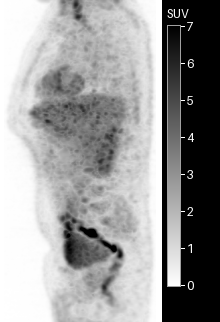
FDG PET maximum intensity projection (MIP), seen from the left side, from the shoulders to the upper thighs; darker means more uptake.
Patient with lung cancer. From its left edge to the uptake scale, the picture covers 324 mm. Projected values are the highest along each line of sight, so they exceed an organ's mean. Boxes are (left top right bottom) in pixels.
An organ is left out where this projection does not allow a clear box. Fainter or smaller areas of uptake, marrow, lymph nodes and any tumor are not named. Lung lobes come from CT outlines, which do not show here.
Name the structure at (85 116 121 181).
Kidney region, peak SUV 5.8 in this picture.
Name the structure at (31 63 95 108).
Heart, peak SUV 5.3 in this picture.
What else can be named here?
Liver: (28 93 128 181); projected value about SUV 3.6
Urinary bladder: (62 230 109 270); peak above SUV 7, the top of the scale
Focal uptake at the level of the lower neck, at (71 0 79 9): peak SUV 6.0 in this picture. There is a focus of increased uptake at the level of the lower neck or upper chest (peak SUV 5.9 in this picture), at (73 11 82 21).
Further areas of uptake project over the abdomen or pelvis at (76 221 122 259), (100 276 111 295), (64 212 78 223), (62 220 73 231), (59 215 64 222) and (62 229 68 237); brightest of these: peak above SUV 7, the top of the scale.